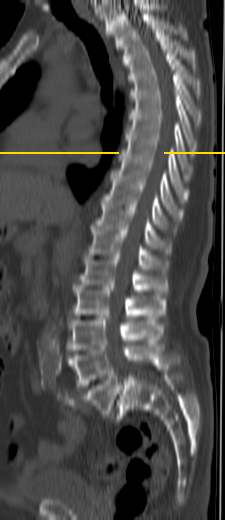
The yellow line on this side view shows where the following axial slice lies.
Level: T8.
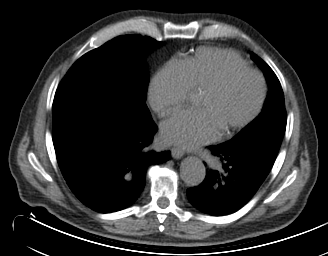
CT, axial slice, soft-tissue window.
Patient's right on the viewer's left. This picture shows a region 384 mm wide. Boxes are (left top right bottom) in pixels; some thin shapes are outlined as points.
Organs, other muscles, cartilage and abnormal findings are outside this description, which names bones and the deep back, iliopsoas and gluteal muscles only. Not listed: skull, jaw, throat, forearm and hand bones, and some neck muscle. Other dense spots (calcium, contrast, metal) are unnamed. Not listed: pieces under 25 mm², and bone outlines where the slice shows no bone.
Part of T7 at (157 214 165 222). T8 vertebra: outline 165,169 175,177 176,196 173,203 187,218 184,221 171,211 159,212 152,209 140,216 136,215 139,209 152,200 153,172. Left 5th rib at (266 59 285 89). The left 6th rib is at (286 114 292 139). Left 7th rib: (272 152 284 178). The left 8th rib is at outline 253,200 246,212 228,222 208,222 198,218 199,216 230,216. Right 5th rib at (77 49 84 56). Right 6th rib at (47 79 57 109). Right 7th rib at (46 132 55 167). Right 8th rib at (99 207 138 218). Sternum: (163 23 196 38). Left scapula at (265 171 295 202). The right scapula is at (29 153 50 180). Left deep back muscles: (165 216 202 234). Right deep back muscles at (120 214 156 231).